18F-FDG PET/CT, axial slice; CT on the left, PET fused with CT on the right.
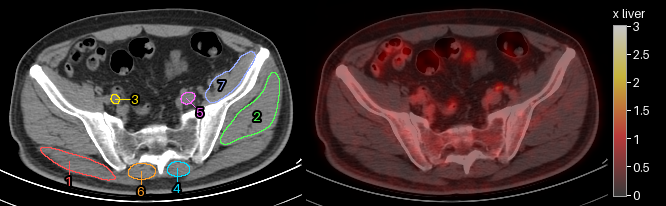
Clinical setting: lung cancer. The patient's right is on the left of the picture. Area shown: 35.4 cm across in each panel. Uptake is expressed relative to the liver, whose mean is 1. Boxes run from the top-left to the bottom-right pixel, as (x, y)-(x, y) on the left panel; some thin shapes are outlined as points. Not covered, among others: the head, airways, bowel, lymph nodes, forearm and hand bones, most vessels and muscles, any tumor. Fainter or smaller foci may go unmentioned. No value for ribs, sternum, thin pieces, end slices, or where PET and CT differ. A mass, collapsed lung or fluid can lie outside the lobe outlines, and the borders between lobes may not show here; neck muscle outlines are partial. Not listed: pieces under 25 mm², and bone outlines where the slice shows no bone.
The slice passes through the pelvis.
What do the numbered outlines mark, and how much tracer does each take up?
1: right gluteus maximus, mean uptake 0.2 times the liver's
2: left gluteus medius, mean uptake 0.3 times the liver's
3: right iliac vein
4: left deep back muscles, mean uptake 0.3 times the liver's
5: left iliac vein
6: right deep back muscles, mean uptake 0.3 times the liver's
7: left iliopsoas, mean uptake 0.2 times the liver's
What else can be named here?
Right iliac artery: (103, 95)-(109, 102)
Left gluteus maximus: outline (262, 136) (266, 137) (266, 143) (254, 155) (208, 173) (201, 172) (211, 159) (223, 151); mean uptake 0.2 times the liver's
Right gluteus medius: (22, 88)-(91, 151); mean uptake 0.3 times the liver's
Left gluteus minimus: outline (267, 60) (271, 70) (260, 90) (244, 106) (232, 110) (232, 105) (252, 88) (260, 67)
Right gluteus minimus: outline (33, 81) (59, 109) (75, 118) (79, 124) (76, 125) (50, 112) (35, 93) (31, 85)
Right iliopsoas: (51, 74)-(102, 111); mean uptake 0.3 times the liver's
Left ilium: outline (261, 48) (266, 49) (268, 55) (260, 66) (253, 86) (226, 109) (209, 154) (197, 161) (195, 157) (199, 152) (203, 108) (231, 94) (242, 83); mean uptake 0.6 times the liver's
Right ilium: outline (34, 65) (40, 67) (70, 103) (102, 115) (122, 169) (115, 169) (103, 158) (78, 117) (53, 103) (30, 75) (30, 69); mean uptake 0.6 times the liver's
Sacrum: (105, 109)-(203, 172); mean uptake 0.6 times the liver's